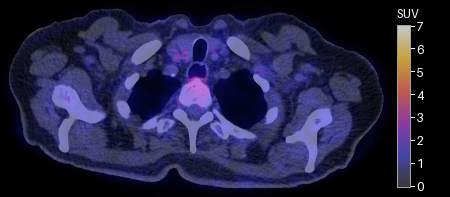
[18F]FDG PET/CT, axial view; PET fused with CT.
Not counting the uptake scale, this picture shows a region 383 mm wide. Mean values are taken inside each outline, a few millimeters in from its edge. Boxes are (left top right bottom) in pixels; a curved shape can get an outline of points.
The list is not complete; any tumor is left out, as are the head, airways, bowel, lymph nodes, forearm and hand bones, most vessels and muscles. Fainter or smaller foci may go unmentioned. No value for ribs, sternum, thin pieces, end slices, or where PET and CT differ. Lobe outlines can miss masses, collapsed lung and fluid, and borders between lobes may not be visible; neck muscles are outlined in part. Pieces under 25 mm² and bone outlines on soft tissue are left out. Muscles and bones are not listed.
Lower neck and top of the chest.
Left upper lobe (215 72 263 126): SUVmean about 0.5. Right upper lobe, (130 72 177 116), SUVmean about 0.5. The left thyroid lobe is at (196 35 219 51). Right thyroid lobe (179 34 195 60): SUVmean about 1.5.